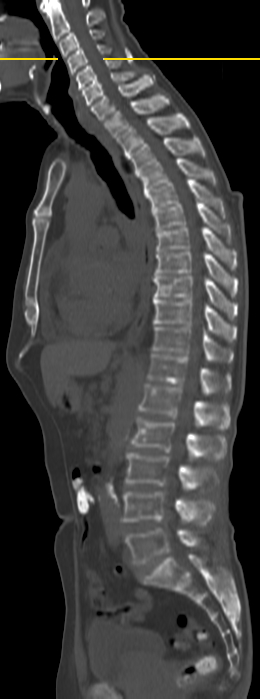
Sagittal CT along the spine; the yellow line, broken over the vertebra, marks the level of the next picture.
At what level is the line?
The line runs through the body of C4.
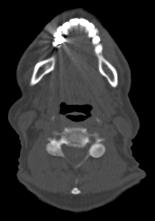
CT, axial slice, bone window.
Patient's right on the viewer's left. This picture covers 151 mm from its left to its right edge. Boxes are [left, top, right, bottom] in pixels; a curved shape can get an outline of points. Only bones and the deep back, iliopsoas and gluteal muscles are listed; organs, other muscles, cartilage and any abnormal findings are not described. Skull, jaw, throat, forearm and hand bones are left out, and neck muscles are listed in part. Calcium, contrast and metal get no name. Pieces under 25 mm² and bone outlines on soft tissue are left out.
The C4 vertebra is at [46, 127, 105, 157].